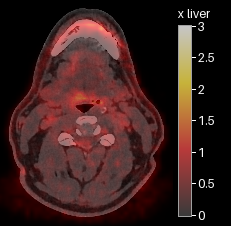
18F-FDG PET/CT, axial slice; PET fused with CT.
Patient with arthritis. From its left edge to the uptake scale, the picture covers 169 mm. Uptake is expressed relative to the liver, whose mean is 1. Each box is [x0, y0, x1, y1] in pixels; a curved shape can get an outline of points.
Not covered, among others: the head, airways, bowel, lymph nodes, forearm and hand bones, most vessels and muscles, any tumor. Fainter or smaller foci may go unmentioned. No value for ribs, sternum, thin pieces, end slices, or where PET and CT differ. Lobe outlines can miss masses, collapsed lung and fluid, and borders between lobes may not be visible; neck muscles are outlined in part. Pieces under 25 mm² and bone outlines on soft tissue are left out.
Level of the middle cervical spine.
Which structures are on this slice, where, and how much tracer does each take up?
The cervical vertebrae (parts of two levels) are at [76, 115, 95, 121] and [90, 124, 103, 135] and [73, 125, 85, 135] and [58, 133, 72, 141] and [86, 135, 114, 152].